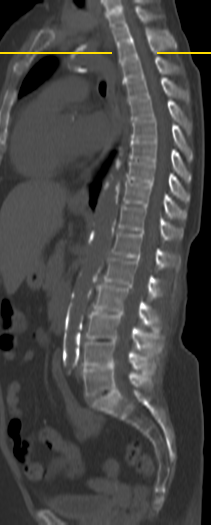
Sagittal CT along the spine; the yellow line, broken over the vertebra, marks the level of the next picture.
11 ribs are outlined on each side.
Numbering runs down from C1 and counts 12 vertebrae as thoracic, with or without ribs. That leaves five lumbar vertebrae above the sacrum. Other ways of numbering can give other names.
The line runs through the body of T3.
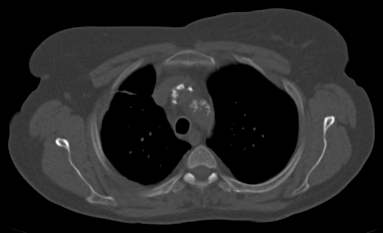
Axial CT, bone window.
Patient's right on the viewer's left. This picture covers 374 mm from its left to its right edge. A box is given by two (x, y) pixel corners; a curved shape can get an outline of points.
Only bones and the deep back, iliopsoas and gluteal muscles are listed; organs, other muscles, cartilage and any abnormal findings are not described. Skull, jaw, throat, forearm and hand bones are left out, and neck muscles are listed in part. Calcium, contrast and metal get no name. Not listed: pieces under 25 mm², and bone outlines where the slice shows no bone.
On this slice:
- T3 vertebra: (188, 145)-(215, 167) and (183, 176)-(216, 192)
- Part of T4: (220, 182)-(229, 190) and (173, 182)-(182, 190) and (185, 173)-(193, 178) and (208, 173)-(216, 178)
- Left 2nd rib: (236, 56)-(270, 78)
- Left 3rd rib: (283, 82)-(302, 113)
- Left 4th rib: outline (299, 149) (301, 152) (289, 175) (269, 190) (240, 192) (233, 189) (220, 174) (246, 185) (269, 182) (290, 164)
- Right 2nd rib: (113, 62)-(139, 92)
- Right 3rd rib: (91, 123)-(107, 169)
- Right 4th rib: (143, 170)-(184, 195)
- Sternum: (166, 49)-(213, 65)
- Left scapula: outline (329, 115) (334, 117) (334, 121) (326, 131) (324, 153) (308, 176) (307, 188) (296, 192) (322, 152) (324, 145) (323, 121)
- Right scapula: outline (57, 138) (67, 140) (72, 163) (97, 193) (112, 197) (112, 202) (91, 202) (87, 199) (91, 191) (71, 165) (67, 151) (56, 144)
- Left deep back muscles: (206, 186)-(233, 204)
- Right deep back muscles: (168, 186)-(198, 205)